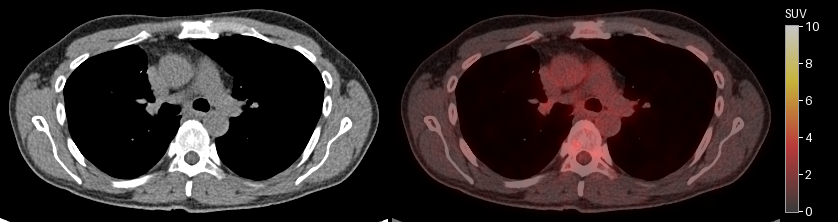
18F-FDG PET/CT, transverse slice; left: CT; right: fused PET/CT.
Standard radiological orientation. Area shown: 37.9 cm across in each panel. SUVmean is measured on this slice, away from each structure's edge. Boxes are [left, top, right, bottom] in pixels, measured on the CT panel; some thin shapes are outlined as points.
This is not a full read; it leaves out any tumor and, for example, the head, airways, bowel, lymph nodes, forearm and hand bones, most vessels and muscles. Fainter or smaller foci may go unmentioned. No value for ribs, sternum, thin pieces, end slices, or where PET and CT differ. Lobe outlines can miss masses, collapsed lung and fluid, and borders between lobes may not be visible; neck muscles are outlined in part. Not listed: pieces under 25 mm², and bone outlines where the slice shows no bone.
The slice passes through the chest.
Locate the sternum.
At [179, 21, 217, 38].
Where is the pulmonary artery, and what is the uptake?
At [196, 60, 235, 113]; mean SUV 1.8.
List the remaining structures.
Right ribs: [114, 32, 144, 48] and [70, 54, 87, 68] and [56, 77, 64, 91] and [57, 105, 64, 124] and [68, 140, 85, 165] and [168, 144, 174, 156] and [116, 177, 149, 185]
Lower lobe of the left lung: [216, 125, 303, 179]; mean SUV 0.5
Right paraspinal muscles: [151, 173, 184, 195]; mean SUV 0.9
Left scapula: outline 346,117 351,122 350,127 330,144 324,161 297,182 301,176 323,159 329,141 338,133 341,121
Lower lobe of the right lung: [68, 116, 179, 178]; mean SUV 0.4
Left paraspinal muscles: [194, 174, 230, 198]; mean SUV 0.9
Aorta: [162, 56, 193, 84] and [203, 111, 229, 136]; mean SUV 1.9
Right scapula: outline 34,116 41,116 45,120 58,158 78,177 80,182 56,159 48,135 35,126 32,120
Left ribs: [243, 28, 272, 42] and [296, 46, 315, 62] and [322, 72, 330, 87] and [324, 97, 330, 116] and [297, 129, 318, 165] and [210, 145, 219, 164]
Vertebrae (parts of two levels): [168, 120, 224, 178] and [187, 180, 192, 195]; mean SUV 2.5
Upper lobe of the right lung: [63, 45, 152, 119]; mean SUV 0.4
Upper lobe of the left lung: [193, 36, 323, 147]; mean SUV 0.4